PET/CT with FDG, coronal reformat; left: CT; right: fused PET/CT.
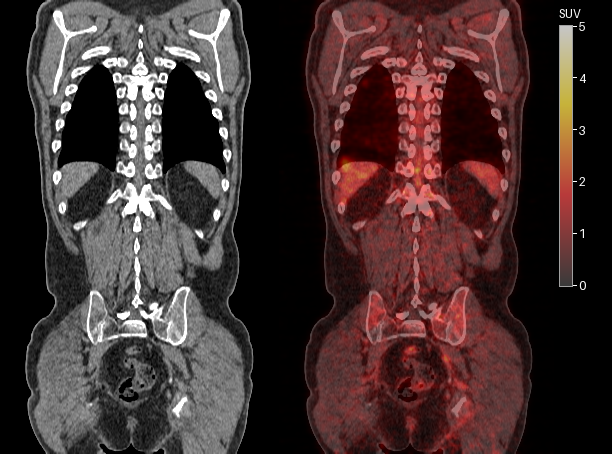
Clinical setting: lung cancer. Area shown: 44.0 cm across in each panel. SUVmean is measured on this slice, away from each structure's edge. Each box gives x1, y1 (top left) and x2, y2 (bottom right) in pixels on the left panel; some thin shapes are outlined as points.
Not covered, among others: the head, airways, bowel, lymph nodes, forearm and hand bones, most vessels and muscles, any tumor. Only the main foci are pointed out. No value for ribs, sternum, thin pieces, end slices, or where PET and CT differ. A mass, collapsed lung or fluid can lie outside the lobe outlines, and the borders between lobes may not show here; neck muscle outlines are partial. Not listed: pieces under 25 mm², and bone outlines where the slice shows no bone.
The plane lies in the back part of the trunk.
[{"structure": "liver", "location": "x1=60 y1=161 x2=98 y2=196", "uptake": "SUVmean about 1.9"}, {"structure": "left lower lobe", "location": "x1=163 y1=64 x2=224 y2=172", "uptake": "SUVmean about 0.5"}, {"structure": "right lower lobe", "location": "x1=58 y1=66 x2=116 y2=170", "uptake": "SUVmean about 0.6"}, {"structure": "spleen", "location": "x1=184 y1=161 x2=221 y2=198", "uptake": "SUVmean about 1.6"}, {"structure": "left deep back muscles", "location": "x1=141 y1=212 x2=181 y2=297 and x1=144 y1=23 x2=162 y2=61", "uptake": "SUVmean about 0.8"}, {"structure": "right deep back muscles", "location": "x1=88 y1=219 x2=132 y2=307 and x1=116 y1=24 x2=137 y2=63", "uptake": "SUVmean about 0.8"}, {"structure": "left gluteus maximus", "location": "x1=183 y1=323 x2=240 y2=453", "uptake": "SUVmean about 0.6"}, {"structure": "right gluteus maximus", "location": "x1=37 y1=308 x2=94 y2=447", "uptake": "SUVmean about 0.6"}, {"structure": "left gluteus medius", "location": "x1=187 y1=293 x2=206 y2=335", "uptake": "SUVmean about 0.7"}, {"structure": "right gluteus medius", "location": "x1=78 y1=298 x2=86 y2=316"}, {"structure": "left ilium", "location": "x1=167 y1=287 x2=189 y2=344", "uptake": "SUVmean about 1.4"}, {"structure": "left ischium", "location": "x1=173 y1=398 x2=185 y2=415"}, {"structure": "left hip bone", "location": "x1=169 y1=379 x2=171 y2=382"}, {"structure": "right ilium", "location": "x1=86 y1=291 x2=105 y2=342", "uptake": "SUVmean about 1.2"}, {"structure": "sacrum", "location": "x1=100 y1=319 x2=146 y2=340 and x1=139 y1=306 x2=168 y2=340 and x1=117 y1=311 x2=128 y2=318", "uptake": "SUVmean about 1.0"}, {"structure": "left scapula", "location": "outline 222,9 228,9 229,14 215,39 221,89 216,72 217,66 214,51 210,41 207,38 194,37 189,32 193,30 197,34 212,34 218,25", "uptake": "SUVmean about 0.9"}, {"structure": "right scapula", "location": "outline 54,11 61,13 63,25 70,32 78,32 79,30 86,30 90,26 95,26 94,31 91,33 84,31 67,39 55,93 53,86 64,46 64,38 54,22", "uptake": "SUVmean about 0.8"}, {"structure": "vertebrae (parts of 16 levels)", "location": "x1=139 y1=26 x2=141 y2=33 and x1=137 y1=39 x2=141 y2=48 and x1=136 y1=53 x2=143 y2=63 and x1=118 y1=58 x2=126 y2=67 and x1=155 y1=58 x2=161 y2=65 and x1=131 y1=64 x2=147 y2=74 and x1=122 y1=73 x2=157 y2=91 and x1=126 y1=88 x2=135 y2=98 and x1=142 y1=88 x2=154 y2=100 and x1=130 y1=105 x2=135 y2=119 and x1=145 y1=105 x2=150 y2=119 and x1=130 y1=126 x2=135 y2=140 and x1=145 y1=126 x2=152 y2=143 and x1=128 y1=144 x2=135 y2=157 and x1=144 y1=146 x2=152 y2=160 and x1=125 y1=163 x2=133 y2=175 and x1=145 y1=163 x2=152 y2=177 and x1=120 y1=184 x2=156 y2=213 and x1=122 y1=203 x2=127 y2=217 and x1=147 y1=204 x2=154 y2=217 and x1=133 y1=216 x2=140 y2=230 and x1=134 y1=238 x2=138 y2=252 and x1=134 y1=259 x2=138 y2=275 and x1=134 y1=278 x2=140 y2=292 and x1=132 y1=295 x2=141 y2=307 and x1=150 y1=304 x2=155 y2=309", "uptake": "SUVmean about 1.4"}, {"structure": "right ribs", "location": "x1=81 y1=47 x2=108 y2=59 and x1=103 y1=58 x2=116 y2=67 and x1=71 y1=68 x2=87 y2=78 and x1=113 y1=73 x2=121 y2=82 and x1=65 y1=84 x2=75 y2=95 and x1=117 y1=86 x2=125 y2=97 and x1=60 y1=103 x2=69 y2=113 and x1=119 y1=103 x2=127 y2=113 and x1=56 y1=120 x2=63 y2=130 and x1=120 y1=122 x2=128 y2=132 and x1=52 y1=141 x2=59 y2=153 and x1=120 y1=141 x2=127 y2=149 and x1=117 y1=163 x2=124 y2=173 and x1=53 y1=173 x2=59 y2=185 and x1=109 y1=189 x2=120 y2=202 and x1=59 y1=203 x2=64 y2=213 and x1=73 y1=221 x2=84 y2=230"}, {"structure": "left ribs", "location": "x1=169 y1=47 x2=199 y2=61 and x1=163 y1=58 x2=174 y2=68 and x1=196 y1=71 x2=209 y2=82 and x1=158 y1=73 x2=166 y2=83 and x1=155 y1=88 x2=163 y2=98 and x1=205 y1=90 x2=215 y2=102 and x1=152 y1=103 x2=160 y2=113 and x1=212 y1=109 x2=221 y2=119 and x1=152 y1=120 x2=160 y2=132 and x1=219 y1=128 x2=226 y2=140 and x1=152 y1=139 x2=159 y2=151 and x1=224 y1=150 x2=230 y2=162 and x1=154 y1=165 x2=160 y2=177 and x1=222 y1=180 x2=227 y2=190 and x1=158 y1=195 x2=169 y2=207 and x1=214 y1=208 x2=218 y2=218 and x1=196 y1=231 x2=202 y2=237"}]